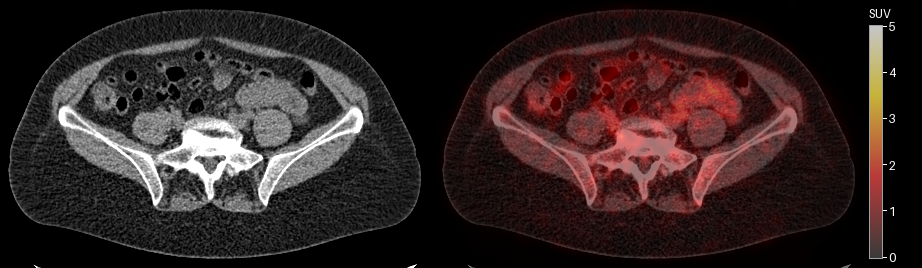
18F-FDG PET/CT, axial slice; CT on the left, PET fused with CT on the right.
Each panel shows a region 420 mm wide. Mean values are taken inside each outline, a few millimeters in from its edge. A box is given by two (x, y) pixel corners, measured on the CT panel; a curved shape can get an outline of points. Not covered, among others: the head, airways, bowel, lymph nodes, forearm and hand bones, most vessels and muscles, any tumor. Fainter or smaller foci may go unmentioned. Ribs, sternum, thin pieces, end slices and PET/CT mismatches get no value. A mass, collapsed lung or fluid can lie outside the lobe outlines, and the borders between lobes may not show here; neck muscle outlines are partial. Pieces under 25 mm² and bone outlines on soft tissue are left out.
The slice passes through the pelvis.
The left iliac artery is at (243, 109)-(254, 119). Right iliac artery: (170, 109)-(180, 116). The left iliac vein is at (229, 112)-(248, 128). The right iliac vein is at (172, 115)-(183, 130). The left deep back muscles are at (217, 181)-(256, 211), SUVmean 0.6. Right deep back muscles, (166, 180)-(203, 210), SUVmean 0.6. Left gluteus medius outline (346, 134) (353, 137) (353, 142) (336, 162) (300, 184) (278, 190) (278, 183) (293, 164): SUVmean 0.6. The right gluteus medius is at outline (66, 129) (88, 135) (125, 158) (139, 172) (142, 184) (100, 167) (78, 153) (64, 137), SUVmean 0.6. Left psoas, (253, 109)-(289, 143), SUVmean 0.9. Left iliacus at outline (337, 117) (331, 127) (319, 136) (291, 150) (278, 151) (286, 144) (302, 137) (310, 129). Right psoas (133, 111)-(171, 140): SUVmean 0.8. Right iliacus: outline (92, 123) (114, 129) (139, 141) (145, 148) (130, 147) (118, 142) (101, 133). Left ilium, outline (352, 106) (357, 106) (362, 112) (360, 130) (327, 140) (293, 160) (280, 175) (264, 205) (258, 196) (258, 188) (270, 158) (297, 151) (316, 140) (333, 128), SUVmean 1.1. Right ilium outline (64, 104) (69, 104) (96, 131) (151, 157) (162, 185) (162, 196) (156, 205) (143, 175) (128, 157) (99, 137) (60, 122) (58, 112): SUVmean 1.0. Sacrum, outline (187, 129) (210, 137) (232, 138) (234, 135) (241, 148) (259, 154) (262, 160) (246, 170) (223, 170) (212, 183) (212, 193) (208, 197) (199, 174) (190, 173) (185, 167) (177, 170) (168, 163) (153, 162) (161, 152) (180, 146), SUVmean 1.1. Vertebra at (213, 123)-(228, 130).